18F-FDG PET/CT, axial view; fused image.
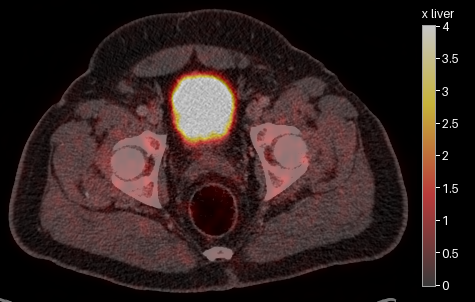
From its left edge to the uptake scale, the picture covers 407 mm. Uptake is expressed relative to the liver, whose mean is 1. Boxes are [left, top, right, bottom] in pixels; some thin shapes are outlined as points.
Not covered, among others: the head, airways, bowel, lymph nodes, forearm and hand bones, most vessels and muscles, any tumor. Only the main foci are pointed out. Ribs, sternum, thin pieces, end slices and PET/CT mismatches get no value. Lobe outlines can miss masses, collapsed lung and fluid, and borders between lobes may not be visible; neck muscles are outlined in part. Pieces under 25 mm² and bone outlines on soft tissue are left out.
Pelvic level.
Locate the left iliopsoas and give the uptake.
At [266, 86, 310, 123]; mean uptake 0.4 times the liver's.
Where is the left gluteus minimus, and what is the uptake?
At [309, 120, 331, 179]; mean uptake 0.4 times the liver's.
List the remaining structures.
Right gluteus medius: [52, 154, 93, 203]; mean uptake 0.4 times the liver's
Right gluteus minimus: [84, 170, 116, 196]
Right external iliac or femoral artery: [137, 106, 147, 116]
Left hip bone around the acetabulum: [251, 123, 307, 200]; mean uptake 0.6 times the liver's
Left gluteus maximus: [248, 170, 371, 260]; mean uptake 0.2 times the liver's
Right gluteus maximus: [44, 198, 193, 271]; mean uptake 0.3 times the liver's
Left external iliac or femoral artery: [260, 97, 270, 106]
Right femur: [109, 147, 145, 179]; mean uptake 0.4 times the liver's
Right iliopsoas: [100, 106, 140, 134]; mean uptake 0.4 times the liver's
Coccyx or lowest sacrum: [204, 247, 231, 259]
Left femur: [273, 135, 308, 167]; mean uptake 0.5 times the liver's
Right external iliac or femoral vein: [148, 109, 162, 123]
Left gluteus medius: [320, 132, 351, 189]; mean uptake 0.4 times the liver's
Left external iliac or femoral vein: [246, 101, 262, 119]
Urinary bladder: [173, 74, 234, 148]; peak above 4 times the liver's mean, the top of the scale
Right hip bone around the acetabulum: [115, 130, 165, 206]; mean uptake 0.7 times the liver's